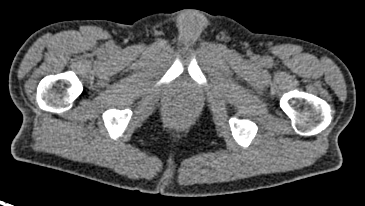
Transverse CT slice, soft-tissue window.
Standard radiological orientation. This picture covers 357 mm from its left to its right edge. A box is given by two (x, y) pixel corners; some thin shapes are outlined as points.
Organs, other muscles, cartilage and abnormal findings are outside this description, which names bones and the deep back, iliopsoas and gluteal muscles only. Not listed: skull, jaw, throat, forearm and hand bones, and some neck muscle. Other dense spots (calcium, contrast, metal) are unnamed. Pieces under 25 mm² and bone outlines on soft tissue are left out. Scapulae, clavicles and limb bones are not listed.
The slice passes through the pelvis.
Structures:
- Left hip bone: (230, 118)-(257, 148) and (189, 58)-(208, 88)
- Right hip bone: (103, 110)-(131, 138) and (156, 59)-(181, 85)
- Left gluteus maximus: (183, 139)-(324, 183)
- Right gluteus maximus: (35, 116)-(156, 176)
- Left iliopsoas: (275, 71)-(294, 89)
- Right iliopsoas: (74, 59)-(90, 75)